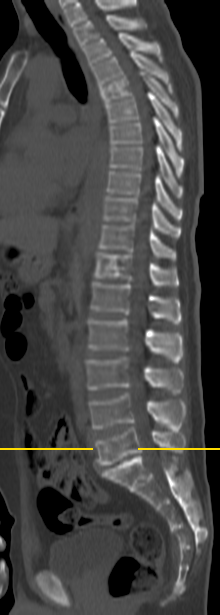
Sagittal CT along the spine; the yellow line, broken over the vertebra, marks the level of the next picture.
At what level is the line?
The slice is at L5.
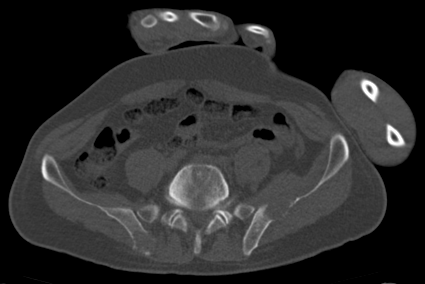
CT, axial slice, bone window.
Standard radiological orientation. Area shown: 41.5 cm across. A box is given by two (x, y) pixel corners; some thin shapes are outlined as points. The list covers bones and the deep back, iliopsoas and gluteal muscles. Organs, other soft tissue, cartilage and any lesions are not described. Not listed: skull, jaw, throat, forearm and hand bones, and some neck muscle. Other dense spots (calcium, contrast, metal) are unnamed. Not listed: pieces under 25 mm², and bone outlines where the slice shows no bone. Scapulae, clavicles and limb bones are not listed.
The L5 vertebra is at (166, 165)-(228, 210) and (206, 214)-(225, 233) and (170, 214)-(186, 230) and (195, 232)-(200, 253). The left hip bone is at outline (336, 131) (345, 137) (348, 159) (308, 196) (291, 207) (285, 206) (283, 214) (273, 215) (257, 245) (249, 255) (244, 255) (243, 237) (259, 206) (288, 205) (290, 200) (305, 194) (319, 182) (329, 161) (330, 139). Right hip bone: outline (46, 152) (54, 157) (61, 178) (76, 194) (109, 208) (131, 208) (152, 239) (151, 253) (146, 255) (133, 247) (132, 237) (117, 219) (47, 181) (41, 173) (42, 155). Sacrum at (219, 203)-(254, 219) and (136, 205)-(158, 222) and (161, 212)-(166, 221) and (170, 209)-(178, 216). Left deep back muscles at (206, 231)-(238, 261). The right deep back muscles are at (155, 229)-(191, 261). Left gluteus medius: outline (344, 166) (349, 169) (349, 188) (337, 207) (283, 238) (264, 241) (264, 234) (273, 223) (319, 192). The right gluteus medius is at outline (44, 183) (122, 226) (129, 241) (118, 241) (58, 213) (42, 194). Left iliacus at outline (324, 146) (328, 151) (325, 168) (309, 187) (282, 201) (258, 198) (259, 192) (278, 175) (305, 171). The left psoas is at (233, 145)-(269, 182). Right psoas at (126, 149)-(163, 188). Right iliacus: (79, 191)-(126, 204).